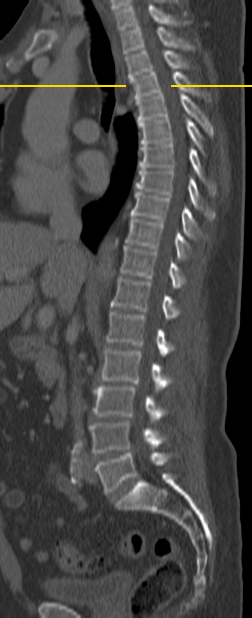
Sagittal CT along the spine; the yellow line, broken over the vertebra, marks the level of the next picture.
The slice is at T4.
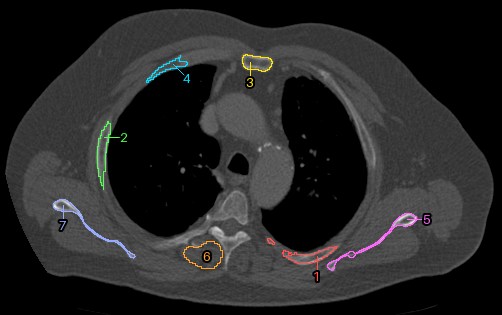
Transverse CT slice, bone window.
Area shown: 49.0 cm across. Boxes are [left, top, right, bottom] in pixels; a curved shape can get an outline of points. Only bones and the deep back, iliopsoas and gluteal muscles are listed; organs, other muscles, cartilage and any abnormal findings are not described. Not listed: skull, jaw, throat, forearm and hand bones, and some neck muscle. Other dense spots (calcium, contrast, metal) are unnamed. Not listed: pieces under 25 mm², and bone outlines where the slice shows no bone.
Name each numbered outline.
1: left 4th rib
2: right 4th rib
3: sternum
4: right 3rd rib
5: left scapula
6: right deep back muscles
7: right scapula
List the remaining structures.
T4 vertebra: [214, 190, 247, 223] and outline 211,230 218,232 222,230 228,237 238,232 245,232 250,239 232,248 226,263 223,246
Part of T5: [192, 240, 203, 246] and [211, 226, 220, 231]
Left 3rd rib: outline 332,80 350,101 367,130 374,152 373,171 369,169 351,109 332,85
Right 5th rib: outline 208,215 213,217 208,227 203,232 192,236 187,242 158,245 163,241 172,240 202,228
Left deep back muscles: [234, 244, 270, 273]